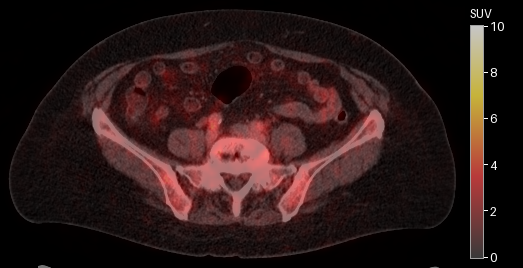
FDG PET/CT, transverse slice; fused image.
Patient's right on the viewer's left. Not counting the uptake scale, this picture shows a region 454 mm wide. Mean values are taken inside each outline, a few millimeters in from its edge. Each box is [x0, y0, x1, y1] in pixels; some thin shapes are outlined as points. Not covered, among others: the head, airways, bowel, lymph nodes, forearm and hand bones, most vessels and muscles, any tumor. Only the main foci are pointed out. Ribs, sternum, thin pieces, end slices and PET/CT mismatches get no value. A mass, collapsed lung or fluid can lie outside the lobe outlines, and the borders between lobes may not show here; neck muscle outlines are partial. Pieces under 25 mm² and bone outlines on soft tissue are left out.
The slice passes through the pelvis.
| Structure | Location | Uptake |
|---|---|---|
| left iliac artery | [251, 120, 265, 130] | - |
| right iliac artery | [208, 113, 221, 126] | - |
| left iliac vein | [233, 124, 267, 143] | - |
| right iliac vein | [205, 128, 218, 143] | - |
| left deep back muscles | [243, 196, 276, 226] | SUVmean 0.9 |
| right deep back muscles | [193, 194, 230, 224] | SUVmean 0.9 |
| left gluteus maximus | [309, 202, 325, 210] | - |
| right gluteus maximus | [145, 199, 164, 210] | - |
| left gluteus medius | [308, 137, 381, 198] | SUVmean 0.9 |
| right gluteus medius | outline 97,140 118,145 141,160 158,179 161,195 152,193 109,163 100,152 | SUVmean 1.0 |
| left psoas | [271, 125, 304, 155] | SUVmean 1.3 |
| left iliacus | outline 359,120 361,120 361,124 352,136 324,155 310,161 303,161 305,157 341,139 | - |
| right psoas | [168, 128, 202, 155] | SUVmean 1.4 |
| right iliacus | [142, 147, 168, 159] | - |
| left hip bone | outline 371,110 379,111 384,120 381,136 366,139 325,164 308,182 296,213 283,221 277,205 293,184 299,168 329,156 352,139 | SUVmean 2.4 |
| right hip bone | outline 94,108 101,108 111,124 131,144 170,167 176,183 190,199 187,220 174,215 166,203 159,177 141,158 96,132 92,126 | SUVmean 2.4 |
| sacrum | [176, 157, 296, 209] | SUVmean 2.2 |
| vertebra | [211, 137, 265, 158] | - |